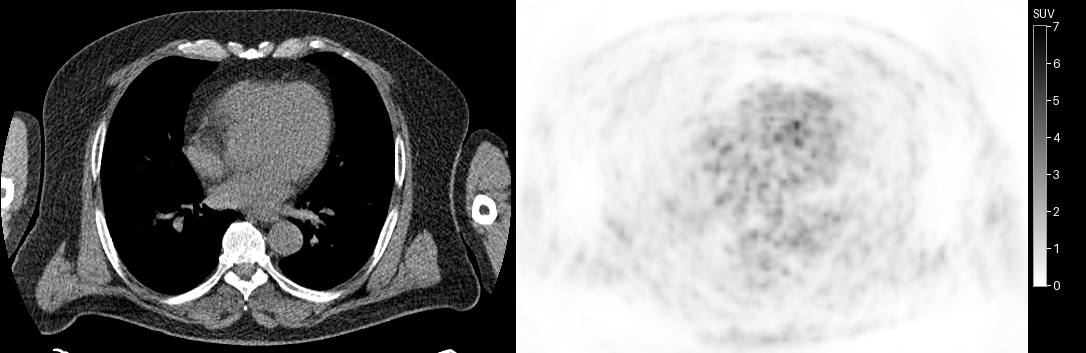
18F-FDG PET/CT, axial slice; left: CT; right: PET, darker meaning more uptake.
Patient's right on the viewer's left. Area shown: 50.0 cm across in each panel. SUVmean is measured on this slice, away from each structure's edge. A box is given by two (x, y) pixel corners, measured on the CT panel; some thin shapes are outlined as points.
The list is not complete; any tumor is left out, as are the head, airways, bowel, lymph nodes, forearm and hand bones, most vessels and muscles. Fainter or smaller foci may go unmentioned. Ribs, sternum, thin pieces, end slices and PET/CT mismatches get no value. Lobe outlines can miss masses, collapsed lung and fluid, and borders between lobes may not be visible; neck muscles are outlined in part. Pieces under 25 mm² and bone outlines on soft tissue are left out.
Thoracic level.
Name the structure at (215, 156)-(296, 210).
Left atrium, SUVmean 1.7.
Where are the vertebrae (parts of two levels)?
At (223, 223)-(263, 266) and (252, 270)-(265, 279) and (226, 273)-(236, 278) and outline (224, 277) (238, 282) (240, 280) (241, 282) (253, 282) (263, 277) (267, 279) (254, 287) (247, 298) (244, 298) (244, 294) (233, 284) (228, 283).
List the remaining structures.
Right middle lobe: (101, 57)-(216, 209); SUVmean 0.5
Left upper lobe: (304, 53)-(393, 196); SUVmean 0.5
Sternum: (240, 48)-(262, 58)
Right lower lobe: (106, 188)-(236, 293); SUVmean 0.7
Aorta: (268, 220)-(302, 255) and (226, 136)-(259, 166); SUVmean 1.8
Right humerus: (1, 178)-(13, 206); SUVmean 0.4
Right ventricle: (211, 80)-(290, 127); SUVmean 1.4
Myocardium: outline (291, 83) (316, 86) (330, 106) (331, 132) (327, 150) (319, 164) (305, 175) (300, 175) (297, 170) (314, 147) (318, 132) (317, 108) (307, 95) (295, 96) (285, 105) (273, 130) (263, 132) (257, 129) (272, 100); SUVmean 1.6
Left deep back muscles: (252, 288)-(303, 319); SUVmean 0.4
Left humerus: (472, 195)-(496, 224); SUVmean 0.9
Right deep back muscles: (192, 287)-(240, 318); SUVmean 0.6
Right atrium: (184, 125)-(223, 175); SUVmean 1.8
Right ribs: (92, 125)-(105, 181) and outline (98, 211) (105, 222) (120, 273) (125, 279) (117, 272) (104, 250) (98, 232) and outline (220, 258) (225, 262) (226, 270) (209, 289) (181, 302) (169, 301) (168, 299) (185, 294) (211, 278) (218, 270)
Left ribs: (345, 53)-(359, 63) and (395, 137)-(404, 186) and outline (392, 211) (396, 213) (393, 229) (384, 250) (368, 272) (381, 231) and outline (267, 260) (279, 274) (294, 284) (317, 293) (337, 295) (320, 301) (295, 295) (283, 288) (264, 269)
Left lower lobe: (280, 170)-(393, 288); SUVmean 0.7
Left ventricle: (258, 96)-(317, 169); SUVmean 2.1